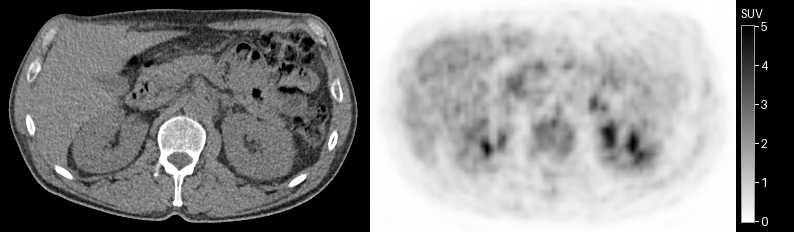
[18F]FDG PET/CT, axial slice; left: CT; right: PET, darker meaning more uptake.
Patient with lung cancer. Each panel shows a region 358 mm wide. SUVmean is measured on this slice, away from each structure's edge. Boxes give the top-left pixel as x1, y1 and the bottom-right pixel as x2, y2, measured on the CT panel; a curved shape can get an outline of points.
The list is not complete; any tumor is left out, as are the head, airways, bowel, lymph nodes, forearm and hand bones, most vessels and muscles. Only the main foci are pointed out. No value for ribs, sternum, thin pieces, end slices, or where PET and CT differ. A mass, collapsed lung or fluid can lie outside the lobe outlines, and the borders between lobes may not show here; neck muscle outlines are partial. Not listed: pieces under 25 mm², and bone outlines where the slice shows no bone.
Abdominal level.
Outlined structures:
Left adrenal gland: x1=221 y1=95 x2=234 y2=107
Gallbladder: x1=100 y1=74 x2=128 y2=93; SUVmean about 1.6
Left kidney: x1=223 y1=114 x2=294 y2=177; SUVmean about 2.4
Right kidney: x1=74 y1=111 x2=147 y2=171; SUVmean about 2.0
Liver: x1=34 y1=24 x2=180 y2=164; SUVmean about 1.7
Pancreas: x1=154 y1=55 x2=211 y2=87; SUVmean about 1.7
Aorta: x1=183 y1=94 x2=210 y2=116; SUVmean about 1.4
Inferior vena cava: x1=143 y1=95 x2=167 y2=108
Left deep back muscles: x1=184 y1=175 x2=259 y2=211; SUVmean about 0.6
Right deep back muscles: x1=94 y1=175 x2=171 y2=208; SUVmean about 0.7
Left psoas: x1=206 y1=129 x2=217 y2=160
Right psoas: x1=146 y1=140 x2=154 y2=157
Vertebra: x1=158 y1=117 x2=205 y2=205; SUVmean about 2.4
Right ribs: x1=27 y1=64 x2=39 y2=79 and x1=26 y1=115 x2=34 y2=133 and x1=55 y1=166 x2=71 y2=177
Left ribs: x1=331 y1=78 x2=342 y2=99 and x1=329 y1=131 x2=336 y2=148 and x1=289 y1=174 x2=305 y2=185
On PET there is increased uptake at x1=234 y1=128 x2=242 y2=144 and x1=258 y1=135 x2=266 y2=151, in or next to the left kidney (brightest of these: peak over SUV 5, where the scale ends). On PET there is increased uptake at x1=113 y1=143 x2=119 y2=153, in or next to the right kidney (peak over SUV 5, where the scale ends).